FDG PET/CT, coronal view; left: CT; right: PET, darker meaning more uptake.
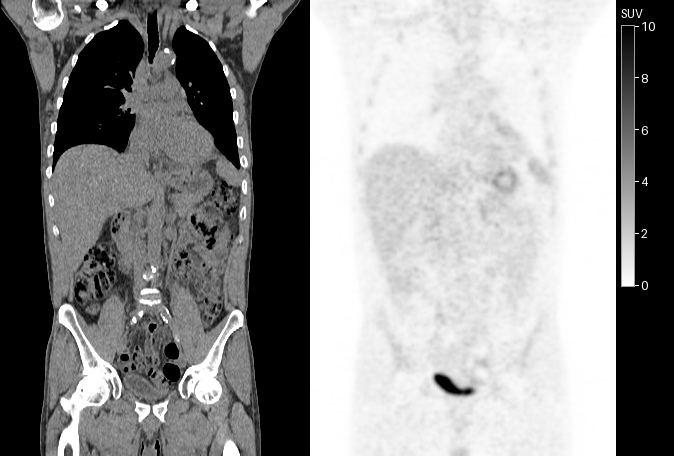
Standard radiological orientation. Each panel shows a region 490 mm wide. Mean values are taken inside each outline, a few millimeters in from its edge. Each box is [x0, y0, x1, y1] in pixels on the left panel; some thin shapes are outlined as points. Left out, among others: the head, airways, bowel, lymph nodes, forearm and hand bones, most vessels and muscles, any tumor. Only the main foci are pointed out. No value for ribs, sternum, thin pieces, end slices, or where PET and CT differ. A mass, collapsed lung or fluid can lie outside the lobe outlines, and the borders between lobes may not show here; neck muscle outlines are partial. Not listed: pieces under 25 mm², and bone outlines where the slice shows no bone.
The plane lies in the middle of the trunk.
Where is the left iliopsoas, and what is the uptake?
At [173, 287, 227, 363] and [210, 396, 229, 425]; SUVmean about 0.7.
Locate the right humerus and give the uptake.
At [32, 0, 62, 31]; SUVmean about 0.5.
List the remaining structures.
Left upper lobe: [173, 26, 236, 143]; SUVmean about 0.4
Left pubic bone: [153, 400, 168, 421]; SUVmean about 1.0
Left ilium and acetabulum: outline 233,310 238,310 241,313 242,324 233,329 227,336 217,364 217,372 213,376 204,376 199,382 195,383 193,391 190,391 187,397 182,397 177,393 177,388 183,373 190,366 196,366 204,361 219,334 224,329; SUVmean about 1.1
Left ribs: [185, 26, 196, 33] and [209, 41, 215, 52] and [222, 66, 227, 76] and [230, 88, 234, 98] and [232, 113, 236, 123] and [237, 137, 242, 147] and [240, 156, 246, 168] and [242, 182, 246, 192] and [240, 206, 245, 219]
Aorta: [147, 197, 162, 267] and [153, 53, 172, 72]; SUVmean about 1.3
Right iliac artery: [127, 310, 142, 327]
Left lower lobe: [216, 139, 238, 168]; SUVmean about 0.4
Left gluteus minimus: [222, 336, 237, 386]; SUVmean about 0.7
Left adrenal gland: [171, 214, 175, 219]
Left ventricle: [167, 120, 206, 157]; SUVmean about 1.5
Right iliac vein: [117, 338, 123, 354] and [134, 304, 140, 312]
Urinary bladder: [124, 373, 167, 399]; peak over SUV 10, where the scale ends
Left gluteus medius: [230, 330, 248, 382]; SUVmean about 0.6
Pulmonary artery: [129, 77, 178, 98]; SUVmean about 1.0
Left iliac vein: [145, 304, 158, 314]
Left humerus: [246, 0, 265, 18]
Right middle lobe: [85, 101, 134, 127]; SUVmean about 0.5
Right iliopsoas: [77, 298, 123, 361] and [80, 413, 91, 427]; SUVmean about 0.7
Right upper lobe: [63, 21, 142, 102]; SUVmean about 0.4
Right lower lobe: [53, 101, 130, 166]; SUVmean about 0.4
Left femur: [194, 377, 220, 404] and [222, 439, 239, 455]; SUVmean about 0.5
Right ilium and acetabulum: outline 63,304 71,306 76,322 81,328 84,337 97,353 97,356 114,368 122,388 117,399 112,395 112,387 106,382 97,378 85,378 82,372 84,371 84,364 80,357 80,349 77,346 77,342 69,328 59,322 59,308; SUVmean about 1.1
Left external iliac vein: [178, 353, 186, 367]
Spleen: [216, 160, 239, 187]; SUVmean about 2.1
Right gluteus medius: [48, 332, 65, 391]; SUVmean about 0.7
Vertebrae (parts of two levels): [141, 289, 151, 292] and [140, 300, 151, 303] and [153, 300, 158, 301]
Myocardium: outline 182,116 193,118 209,131 214,145 213,151 207,159 200,162 188,162 187,160 169,157 165,149 166,146 173,152 190,158 201,156 206,149 207,141 204,133 194,125 182,121; SUVmean about 1.6
Left clavicle: [186, 0, 196, 10]; SUVmean about 0.2
Right gluteus minimus: [65, 330, 78, 378]; SUVmean about 0.7
Right ribs: [104, 21, 117, 29] and [85, 34, 93, 42] and [72, 56, 76, 67] and [63, 77, 67, 87] and [57, 98, 62, 108] and [51, 122, 56, 132] and [48, 144, 52, 157] and [46, 167, 50, 177] and [49, 195, 52, 205] and [53, 225, 58, 234]
Right femur: [57, 375, 108, 455]; SUVmean about 0.6
Left atrium: [141, 103, 178, 143]; SUVmean about 1.1
Right scapula: [76, 6, 78, 10]
Stomach: [168, 167, 213, 198]; SUVmean about 2.6; within 1 cm of its outline or inside it: peak SUV 4.3 in this picture
Right clavicle: [96, 0, 106, 10]; SUVmean about 0.3
Left iliac artery: outline 160,302 166,306 170,318 175,323 175,329 179,336 179,346 174,341 173,330 160,314 158,305; SUVmean about 1.1
Right pubic bone: [135, 402, 149, 421]; SUVmean about 1.2
Pancreas: [173, 193, 200, 213]; SUVmean about 1.9
Liver: [52, 144, 156, 271] and [174, 171, 184, 175]; SUVmean about 1.7
Right atrium: [132, 128, 154, 151]; SUVmean about 1.2
Inferior vena cava: [124, 141, 148, 177] and [129, 214, 145, 260] and [127, 199, 140, 207]; SUVmean about 1.3